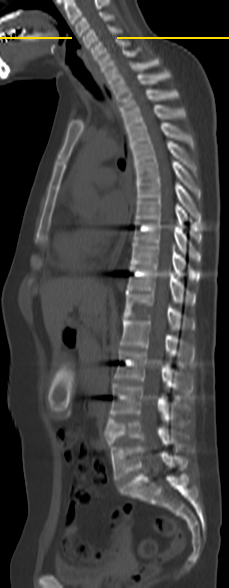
The yellow line on this side view shows where the following axial slice lies.
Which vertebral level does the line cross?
Level: C4.
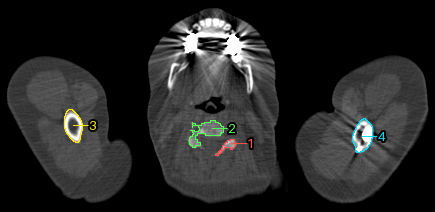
Axial CT, bone window.
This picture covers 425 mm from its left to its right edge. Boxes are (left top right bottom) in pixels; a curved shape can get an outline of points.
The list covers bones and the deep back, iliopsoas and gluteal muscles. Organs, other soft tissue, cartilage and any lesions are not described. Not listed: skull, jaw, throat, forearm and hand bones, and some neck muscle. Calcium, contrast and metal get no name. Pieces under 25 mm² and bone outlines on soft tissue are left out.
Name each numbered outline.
1: C5 vertebra
2: C4 vertebra
3: right humerus
4: left humerus
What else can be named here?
Left deep back muscles (part): (221 163 228 170)